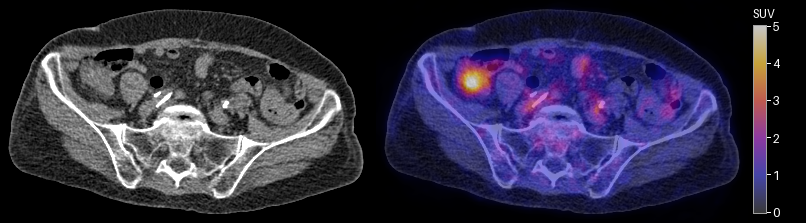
PET/CT with FDG, axial view; CT on the left, PET fused with CT on the right.
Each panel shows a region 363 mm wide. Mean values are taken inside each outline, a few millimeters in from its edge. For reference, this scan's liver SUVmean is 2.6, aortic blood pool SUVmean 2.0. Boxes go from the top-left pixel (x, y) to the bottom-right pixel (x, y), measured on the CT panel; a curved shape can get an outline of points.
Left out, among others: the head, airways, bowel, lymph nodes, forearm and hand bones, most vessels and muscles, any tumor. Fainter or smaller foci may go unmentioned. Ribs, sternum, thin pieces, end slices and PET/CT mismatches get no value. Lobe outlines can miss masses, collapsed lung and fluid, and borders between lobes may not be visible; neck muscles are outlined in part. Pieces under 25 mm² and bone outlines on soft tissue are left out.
Pelvis.
[{"structure": "left iliac artery", "location": "(222, 101) to (233, 111)"}, {"structure": "right iliac artery", "location": "(151, 89) to (170, 101)"}, {"structure": "left iliac vein", "location": "(210, 109) to (230, 125)"}, {"structure": "right iliac vein", "location": "(139, 101) to (153, 115)"}, {"structure": "left deep back muscles", "location": "(182, 179) to (204, 192)"}, {"structure": "right deep back muscles", "location": "(144, 172) to (172, 192)", "uptake": "SUVmean 1.0"}, {"structure": "left gluteus maximus", "location": "(242, 163) to (306, 189)", "uptake": "SUVmean 0.6"}, {"structure": "right gluteus maximus", "location": "outline (60, 138) (72, 139) (98, 153) (109, 164) (112, 174) (102, 174) (74, 157) (63, 148)", "uptake": "SUVmean 0.6"}, {"structure": "left gluteus medius", "location": "outline (331, 122) (336, 122) (338, 129) (332, 146) (324, 154) (290, 158) (264, 168) (251, 169) (260, 156) (274, 147) (315, 135)", "uptake": "SUVmean 0.6"}, {"structure": "right gluteus medius", "location": "outline (40, 86) (46, 87) (62, 106) (98, 136) (106, 147) (106, 155) (51, 125) (40, 109) (37, 98)", "uptake": "SUVmean 0.7"}, {"structure": "left iliopsoas", "location": "outline (236, 95) (246, 95) (250, 99) (250, 114) (267, 126) (290, 126) (310, 110) (315, 111) (309, 125) (300, 131) (276, 138) (256, 138) (250, 134) (250, 115) (240, 114) (233, 108) (231, 98)", "uptake": "SUVmean 1.0"}, {"structure": "right psoas", "location": "(120, 73) to (146, 103)", "uptake": "SUVmean 1.2"}, {"structure": "right iliacus", "location": "outline (68, 86) (85, 101) (109, 107) (116, 110) (118, 115) (112, 120) (93, 117) (71, 98)", "uptake": "SUVmean 0.9"}, {"structure": "left ilium", "location": "outline (327, 89) (333, 90) (340, 99) (340, 109) (329, 121) (316, 131) (260, 152) (229, 195) (214, 197) (211, 183) (236, 157) (242, 139) (270, 143) (306, 129)", "uptake": "SUVmean 1.1"}, {"structure": "right ilium", "location": "outline (50, 52) (59, 52) (62, 85) (73, 103) (97, 122) (121, 124) (122, 146) (139, 170) (135, 188) (128, 188) (120, 182) (102, 136) (51, 89) (42, 66) (43, 58)", "uptake": "SUVmean 1.1"}, {"structure": "sacrum", "location": "(122, 116) to (241, 188)", "uptake": "SUVmean 1.1"}, {"structure": "vertebra", "location": "(168, 106) to (198, 112)"}]
There is increased uptake outside the named organs at (89, 73) to (103, 89) (peak above SUV 5, the top of the scale).